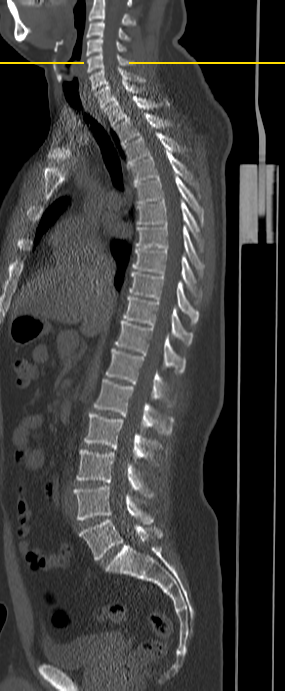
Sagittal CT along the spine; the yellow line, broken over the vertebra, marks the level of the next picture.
The slice is at C5.
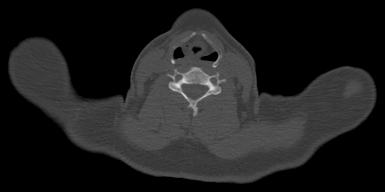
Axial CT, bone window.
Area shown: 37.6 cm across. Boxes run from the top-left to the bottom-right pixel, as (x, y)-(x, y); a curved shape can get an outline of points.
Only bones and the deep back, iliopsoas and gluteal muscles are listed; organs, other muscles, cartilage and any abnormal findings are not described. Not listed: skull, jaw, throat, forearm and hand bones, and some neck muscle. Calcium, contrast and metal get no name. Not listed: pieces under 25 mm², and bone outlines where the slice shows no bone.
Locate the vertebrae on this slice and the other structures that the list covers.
C5: outline (193, 67) (201, 68) (209, 76) (218, 73) (219, 79) (225, 79) (218, 84) (221, 87) (218, 94) (206, 95) (196, 102) (195, 115) (182, 93) (169, 87) (173, 79) (168, 75) (173, 75) (176, 68) (177, 72) (185, 73)